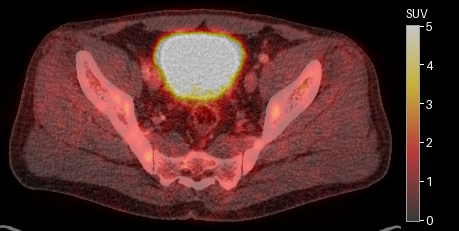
PET/CT with FDG, transverse slice; fused image.
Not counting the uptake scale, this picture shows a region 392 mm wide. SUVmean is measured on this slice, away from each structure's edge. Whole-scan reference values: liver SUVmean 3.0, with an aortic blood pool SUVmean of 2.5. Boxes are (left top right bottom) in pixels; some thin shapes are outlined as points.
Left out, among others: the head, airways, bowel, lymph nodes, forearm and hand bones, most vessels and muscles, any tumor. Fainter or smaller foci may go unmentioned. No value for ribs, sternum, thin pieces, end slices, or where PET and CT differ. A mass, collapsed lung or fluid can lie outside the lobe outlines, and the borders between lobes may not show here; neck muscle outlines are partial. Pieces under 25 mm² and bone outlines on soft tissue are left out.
Pelvis.
Outlined structures:
Bladder: (162 35 236 96); peak above the display maximum of SUV 5
Left external iliac artery: (258 53 268 62)
Right external iliac artery: (141 62 149 79)
Left external iliac vein: (244 71 257 92)
Right external iliac vein: (147 70 160 89)
Left paraspinal muscles: (206 188 223 202)
Right paraspinal muscles: (169 185 191 198)
Left gluteus maximus: (235 146 374 204); mean SUV 0.6
Right gluteus maximus: outline 32,130 40,130 55,142 103,162 146,174 159,198 147,201 96,182 40,172 32,166 27,150; mean SUV 0.5
Left gluteus medius: (280 62 366 153); mean SUV 0.8
Right gluteus medius: outline 44,59 51,59 65,101 101,133 117,140 122,145 120,152 61,141 41,124 37,112 37,79 38,68; mean SUV 0.9
Left gluteus minimus: outline 335,59 345,60 348,65 330,104 303,124 295,124 295,119 317,98 323,87 326,66; mean SUV 0.9
Right gluteus minimus: outline 60,50 71,57 77,84 105,114 108,127 98,124 78,109 64,92 57,65; mean SUV 1.1
Left iliopsoas muscle: (260 40 325 93); mean SUV 0.8
Right iliopsoas muscle: (77 36 139 92); mean SUV 0.8
Left iliac bone: outline 312,60 317,60 320,65 316,95 302,112 262,146 251,169 244,172 244,153 263,136 267,103 278,91 290,85; mean SUV 1.6
Right iliac bone: outline 78,51 88,53 102,75 131,97 137,127 151,148 151,166 141,164 109,117 84,92 78,79; mean SUV 1.6
Sacrum: (154 151 240 189); mean SUV 1.5